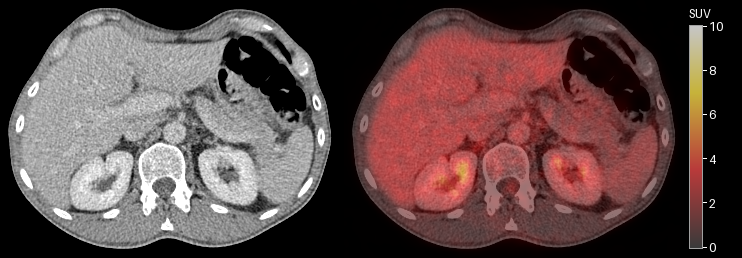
18F-FDG PET/CT, axial view; left: CT; right: fused PET/CT.
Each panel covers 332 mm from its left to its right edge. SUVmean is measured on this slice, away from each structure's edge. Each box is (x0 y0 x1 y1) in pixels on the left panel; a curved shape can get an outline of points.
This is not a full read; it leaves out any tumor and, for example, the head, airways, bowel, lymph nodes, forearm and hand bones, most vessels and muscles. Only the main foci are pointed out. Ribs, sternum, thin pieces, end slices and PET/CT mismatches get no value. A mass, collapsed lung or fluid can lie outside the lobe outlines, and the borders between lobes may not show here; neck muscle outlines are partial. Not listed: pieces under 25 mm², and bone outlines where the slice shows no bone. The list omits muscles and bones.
Abdominal level.
Left kidney, (198 146 257 204), SUVmean 2.8. Right kidney (69 151 133 210): SUVmean 3.3. Liver, (23 26 227 207), SUVmean 2.8. Pancreas, outline 195,97 216,103 228,117 240,123 265,123 274,134 270,151 264,156 258,153 247,134 228,133 223,136 215,133 208,115 198,113, SUVmean 1.9. Spleen, (258 126 313 202), SUVmean 2.0. The stomach is at (209 66 264 124), SUVmean 1.9. Aorta (163 121 185 142): SUVmean 2.6. Inferior vena cava, (123 117 154 140), SUVmean 2.5. Portal and splenic vein (106 92 173 116) and (217 134 247 140) and (200 114 213 131): SUVmean 2.4.
Increased uptake in or close to the left kidney lies at (210 159 215 164); peak SUV 4.8 in this picture. Increased uptake in or close to the right kidney lies at (94 176 101 182) and (112 162 123 183); highest among them: peak SUV 6.2 in this picture.